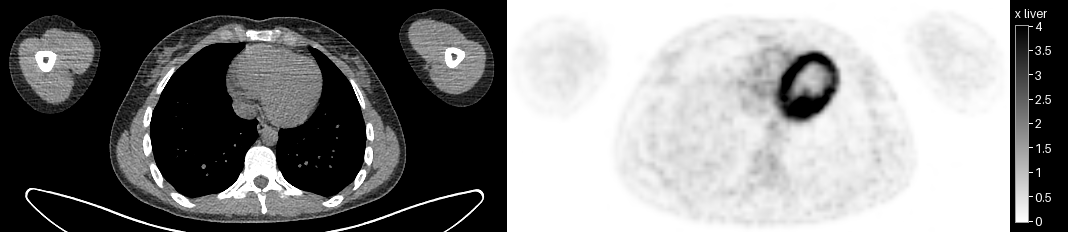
PET/CT with FDG, axial slice; CT on the left, PET in inverted gray scale on the right.
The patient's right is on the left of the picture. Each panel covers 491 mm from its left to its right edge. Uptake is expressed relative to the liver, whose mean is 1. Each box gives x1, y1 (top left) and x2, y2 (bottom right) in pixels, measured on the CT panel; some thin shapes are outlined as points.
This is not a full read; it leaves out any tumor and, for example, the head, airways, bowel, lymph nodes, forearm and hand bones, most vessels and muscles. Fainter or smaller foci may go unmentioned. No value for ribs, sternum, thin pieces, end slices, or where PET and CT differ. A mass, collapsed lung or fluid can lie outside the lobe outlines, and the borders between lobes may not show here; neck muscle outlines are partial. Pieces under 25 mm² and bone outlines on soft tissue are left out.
Chest.
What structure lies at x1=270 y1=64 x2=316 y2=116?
Left ventricle, mean uptake 2.7 times the liver's.
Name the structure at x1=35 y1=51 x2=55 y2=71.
Right humerus, mean uptake 0.2 times the liver's.
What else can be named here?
Right lower lobe: x1=151 y1=88 x2=257 y2=197; mean uptake 0.4 times the liver's
Vertebrae (parts of two levels): x1=234 y1=147 x2=287 y2=197 and x1=259 y1=195 x2=266 y2=213; mean uptake 1.0 times the liver's
Inferior vena cava: x1=234 y1=103 x2=256 y2=119
Left deep back muscles: x1=267 y1=195 x2=313 y2=214; mean uptake 0.3 times the liver's
Aorta: x1=261 y1=129 x2=279 y2=145; mean uptake 0.8 times the liver's
Left upper lobe: x1=309 y1=48 x2=356 y2=107; mean uptake 1.0 times the liver's
Right middle lobe: x1=165 y1=43 x2=243 y2=91; mean uptake 0.3 times the liver's
Left ribs: x1=351 y1=80 x2=364 y2=106 and x1=367 y1=123 x2=372 y2=139 and x1=365 y1=147 x2=372 y2=163 and x1=354 y1=170 x2=366 y2=188 and x1=276 y1=172 x2=301 y2=194 and x1=323 y1=195 x2=343 y2=205
Right deep back muscles: x1=217 y1=195 x2=259 y2=213; mean uptake 0.3 times the liver's
Sternum: x1=247 y1=31 x2=271 y2=40
Right ribs: x1=157 y1=69 x2=173 y2=91 and x1=143 y1=107 x2=150 y2=125 and x1=143 y1=135 x2=150 y2=154 and x1=151 y1=164 x2=161 y2=186 and x1=218 y1=174 x2=244 y2=198 and x1=171 y1=194 x2=193 y2=206
Right ventricle: x1=234 y1=44 x2=301 y2=96; mean uptake 1.2 times the liver's
Left lower lobe: x1=277 y1=99 x2=366 y2=196; mean uptake 0.3 times the liver's
Left humerus: x1=445 y1=47 x2=464 y2=67; mean uptake 0.3 times the liver's
Right atrium: x1=234 y1=89 x2=252 y2=102
Myocardium: outline 300,57 312,58 321,69 321,99 306,120 296,125 279,125 263,109 262,93 285,64; mean uptake 3.8 times the liver's